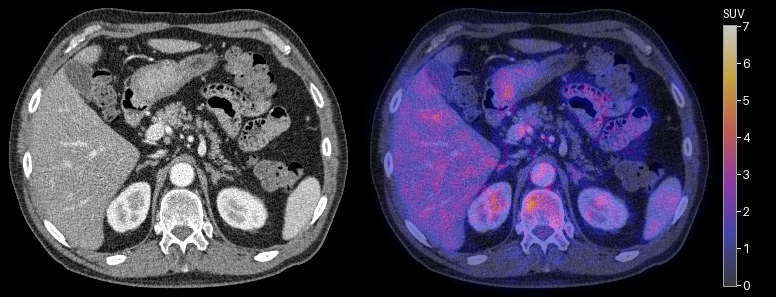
[18F]FDG PET/CT, transverse slice; CT on the left, PET fused with CT on the right.
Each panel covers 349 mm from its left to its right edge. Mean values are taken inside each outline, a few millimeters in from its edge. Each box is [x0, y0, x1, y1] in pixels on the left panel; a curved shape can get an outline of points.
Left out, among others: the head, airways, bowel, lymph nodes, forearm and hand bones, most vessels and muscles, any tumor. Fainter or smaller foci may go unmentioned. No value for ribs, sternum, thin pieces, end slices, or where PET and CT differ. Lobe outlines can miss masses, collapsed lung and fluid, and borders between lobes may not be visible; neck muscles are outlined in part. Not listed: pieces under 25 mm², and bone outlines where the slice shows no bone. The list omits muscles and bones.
The slice passes through the abdomen.
The left adrenal gland is at [206, 163, 231, 184]. Right adrenal gland at [137, 160, 157, 170]. Gallbladder [63, 60, 92, 98]: SUVmean 1.6. The left kidney is at [217, 188, 266, 230], SUVmean 1.9. Right kidney, [106, 182, 149, 231], SUVmean 2.4. Liver [30, 68, 139, 248] and [147, 38, 199, 53] and [73, 45, 100, 64]: SUVmean 2.0. The pancreas is at [154, 102, 191, 127] and outline 197,117 201,122 208,122 209,128 219,139 220,154 236,170 227,170 224,168 225,162 217,161 210,156 210,140 207,132 195,124, SUVmean 1.2. Spleen [283, 177, 319, 239]: SUVmean 1.8. Stomach [130, 54, 216, 105]: SUVmean 1.7. Aorta, [170, 163, 194, 185], SUVmean 2.3. Inferior vena cava: [150, 149, 165, 158]. Portal and splenic vein at [146, 123, 165, 141] and [198, 132, 205, 154].